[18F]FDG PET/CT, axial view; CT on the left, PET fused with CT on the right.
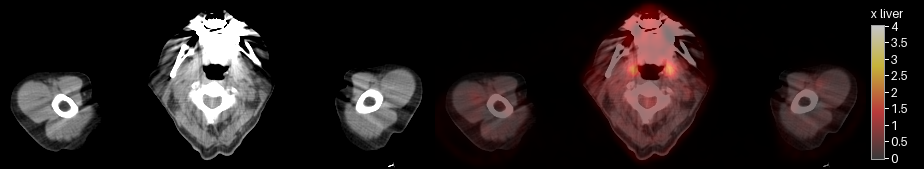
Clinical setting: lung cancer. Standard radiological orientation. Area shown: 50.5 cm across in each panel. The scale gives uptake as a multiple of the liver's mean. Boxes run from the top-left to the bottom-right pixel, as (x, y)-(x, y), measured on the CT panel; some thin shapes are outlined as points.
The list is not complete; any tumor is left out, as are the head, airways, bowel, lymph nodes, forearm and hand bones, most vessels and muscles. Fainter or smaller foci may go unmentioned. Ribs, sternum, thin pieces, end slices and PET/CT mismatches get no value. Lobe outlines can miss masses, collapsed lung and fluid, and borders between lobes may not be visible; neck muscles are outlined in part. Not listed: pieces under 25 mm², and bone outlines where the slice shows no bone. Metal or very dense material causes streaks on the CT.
Level of the upper cervical spine.
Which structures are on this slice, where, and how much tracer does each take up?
Left humerus (357, 89)-(382, 113): mean uptake 0.2 times the liver's. Right humerus (52, 94)-(77, 117): mean uptake 0.4 times the liver's. The cervical vertebra is at (190, 82)-(237, 123).
There is a focus of increased uptake at the level of the upper neck, left of the midline, in front of the spine (peak uptake 2.1 times the liver's mean), at (229, 61)-(240, 75). Focal uptake at the level of the upper neck, right of the midline, in front of the spine, at (193, 62)-(204, 75): peak uptake 2.1 times the liver's mean.